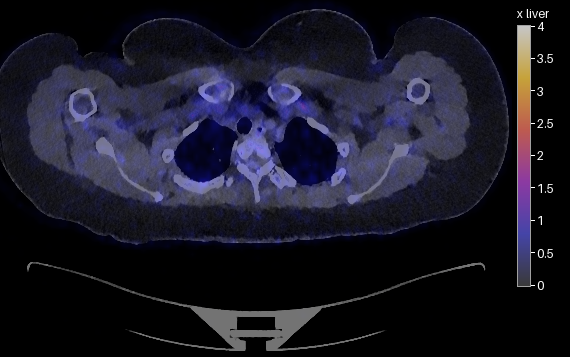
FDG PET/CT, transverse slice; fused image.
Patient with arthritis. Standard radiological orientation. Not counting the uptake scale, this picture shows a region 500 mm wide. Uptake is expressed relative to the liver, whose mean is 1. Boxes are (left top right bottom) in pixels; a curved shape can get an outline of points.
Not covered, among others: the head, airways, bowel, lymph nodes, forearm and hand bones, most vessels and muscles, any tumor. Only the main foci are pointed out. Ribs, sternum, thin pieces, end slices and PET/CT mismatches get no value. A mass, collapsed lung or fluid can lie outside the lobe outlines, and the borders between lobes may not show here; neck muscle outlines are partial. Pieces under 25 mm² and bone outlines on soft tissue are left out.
Level of the thoracic inlet.
Anatomy and uptake:
- Left upper lobe: (275 116 338 184); mean uptake 0.3 times the liver's
- Right upper lobe: (173 119 235 183); mean uptake 0.3 times the liver's
- Left deep back muscles: (260 180 287 202); mean uptake 0.3 times the liver's
- Right deep back muscles: (224 177 251 201); mean uptake 0.2 times the liver's
- Left clavicle: (270 82 300 103); mean uptake 0.6 times the liver's
- Right clavicle: (199 79 232 101); mean uptake 0.7 times the liver's
- Left humerus: (408 78 430 103); mean uptake 0.3 times the liver's
- Right humerus: (69 87 95 120); mean uptake 0.4 times the liver's
- Left scapula: outline 398,145 407,145 407,155 396,158 392,162 386,177 372,192 350,203 348,200 350,196 364,193 381,180 390,163 394,148
- Right scapula: outline 100,139 105,139 111,145 115,161 130,181 147,191 160,194 162,198 156,201 149,193 132,186 121,175 115,162 96,150 96,142
- Vertebrae (parts of two levels): (238 136 271 158) and (261 164 283 187) and (238 165 246 169) and (238 168 266 200) and (226 176 235 187); mean uptake 0.7 times the liver's
- Right ribs: (183 123 197 136) and (163 149 174 162) and (175 176 223 192)
- Left ribs: (308 119 327 133) and (337 143 347 156) and (274 166 297 185) and (329 169 344 185)